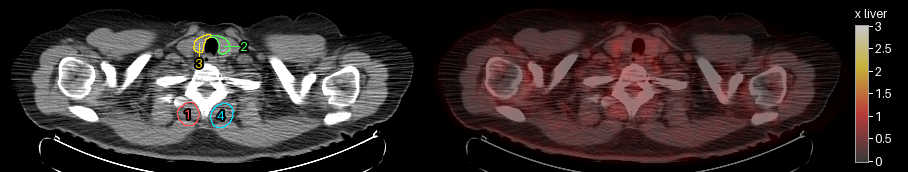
FDG PET/CT, axial view; CT on the left, PET fused with CT on the right.
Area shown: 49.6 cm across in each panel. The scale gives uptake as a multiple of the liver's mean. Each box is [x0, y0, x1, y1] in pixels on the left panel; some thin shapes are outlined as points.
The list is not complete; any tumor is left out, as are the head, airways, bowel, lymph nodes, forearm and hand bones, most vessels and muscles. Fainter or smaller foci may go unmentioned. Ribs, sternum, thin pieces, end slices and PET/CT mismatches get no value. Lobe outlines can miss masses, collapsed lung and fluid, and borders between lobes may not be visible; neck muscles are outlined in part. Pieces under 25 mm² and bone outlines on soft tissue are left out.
Lower neck and top of the chest.
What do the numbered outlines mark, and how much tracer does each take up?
1: right paraspinal muscles, about 0.5 x liver
2: left lobe of the thyroid
3: right lobe of the thyroid
4: left paraspinal muscles, about 0.4 x liver
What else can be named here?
Left clavicle: outline 275,61 279,62 292,77 293,89 298,90 303,97 307,98 302,103 297,103 292,99 275,69
Right clavicle: outline 142,56 147,57 146,61 134,78 124,86 129,68
Left humerus: [322, 66, 359, 108]; about 0.2 x liver
Right humerus: [58, 57, 95, 98]; about 0.3 x liver
Left scapula: [326, 108, 349, 123] and [299, 74, 314, 97]
Right scapula: [94, 63, 117, 93] and [70, 106, 96, 120]
Vertebrae (parts of three levels): [195, 64, 218, 75] and [186, 74, 231, 116] and [174, 97, 185, 105]
Right ribs: [156, 76, 186, 86] and [159, 95, 172, 101]
Left rib: [223, 77, 260, 89]